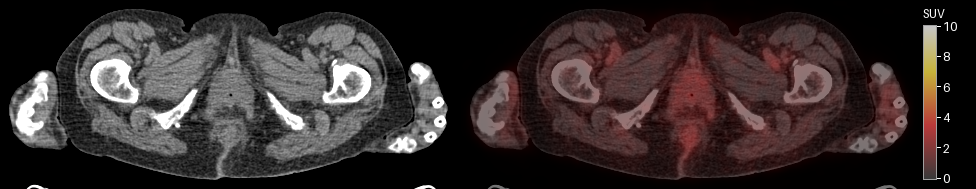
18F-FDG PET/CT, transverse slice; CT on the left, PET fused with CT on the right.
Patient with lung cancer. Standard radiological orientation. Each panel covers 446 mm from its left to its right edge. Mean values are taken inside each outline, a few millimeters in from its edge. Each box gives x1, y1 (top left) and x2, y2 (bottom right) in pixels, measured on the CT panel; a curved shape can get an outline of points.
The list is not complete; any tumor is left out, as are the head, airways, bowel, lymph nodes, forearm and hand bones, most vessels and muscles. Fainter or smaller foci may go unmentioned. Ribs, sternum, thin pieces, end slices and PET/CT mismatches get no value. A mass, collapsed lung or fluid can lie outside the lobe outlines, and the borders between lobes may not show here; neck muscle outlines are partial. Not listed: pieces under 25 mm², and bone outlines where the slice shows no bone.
The slice passes through the pelvis.
The left gluteus maximus is at x1=268 y1=110 x2=367 y2=160, mean SUV 0.9. The right gluteus maximus is at outline 97,104 113,111 134,130 179,139 184,149 177,154 165,154 103,134 95,129 89,117 92,105, mean SUV 0.7. The left ischiopubic ramus and ischium are at outline 268,91 289,113 299,116 304,126 294,129 286,123 272,107. The right ischiopubic ramus and ischium are at outline 192,90 196,90 194,97 188,109 177,119 177,126 172,123 168,127 161,127 154,114 170,111, mean SUV 0.9. The left femur is at x1=323 y1=63 x2=370 y2=103, mean SUV 0.8. Right femur x1=90 y1=58 x2=138 y2=102: mean SUV 0.7.